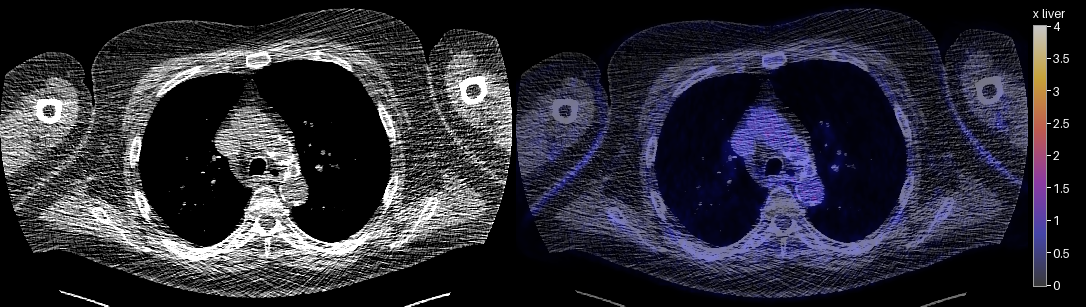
[18F]FDG PET/CT, transverse slice; CT on the left, PET fused with CT on the right.
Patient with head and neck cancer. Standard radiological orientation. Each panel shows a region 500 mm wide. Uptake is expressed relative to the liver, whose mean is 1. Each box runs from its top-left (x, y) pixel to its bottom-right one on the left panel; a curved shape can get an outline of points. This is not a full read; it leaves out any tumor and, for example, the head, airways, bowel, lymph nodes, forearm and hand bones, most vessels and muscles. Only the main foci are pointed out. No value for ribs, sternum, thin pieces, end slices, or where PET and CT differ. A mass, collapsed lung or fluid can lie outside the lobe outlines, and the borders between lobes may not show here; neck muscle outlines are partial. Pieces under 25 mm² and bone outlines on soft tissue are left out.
The slice passes through the chest.
Anatomy and uptake:
Left lower lobe: (292, 193) to (375, 241); mean uptake 0.2 times the liver's
Right lower lobe: (172, 205) to (243, 244); mean uptake 0.2 times the liver's
Left upper lobe: (253, 61) to (386, 203); mean uptake 0.1 times the liver's
Right upper lobe: (140, 76) to (249, 227); mean uptake 0.2 times the liver's
Aorta: (235, 110) to (306, 204); mean uptake 0.8 times the liver's
Left deep back muscles: (272, 240) to (308, 262); mean uptake 0.4 times the liver's
Right deep back muscles: (229, 240) to (262, 262); mean uptake 0.4 times the liver's
Left humerus: (459, 76) to (487, 104); mean uptake 0.2 times the liver's
Right humerus: (35, 99) to (62, 123); mean uptake 0.2 times the liver's
Left scapula: outline (430, 198) (437, 200) (434, 213) (418, 224) (405, 241) (397, 246) (391, 246) (411, 233); mean uptake 0.5 times the liver's
Right scapula: outline (95, 207) (102, 208) (130, 242) (148, 250) (131, 245) (116, 229) (97, 220) (91, 211)
Sternum: (246, 52) to (270, 68)
Vertebrae (parts of two levels): (249, 188) to (281, 210) and outline (256, 219) (266, 233) (277, 220) (287, 232) (294, 235) (298, 246) (290, 244) (278, 231) (268, 234) (257, 231) (247, 242) (237, 247) (235, 243) (238, 238) (251, 229) and (265, 238) to (268, 253); mean uptake 0.4 times the liver's
Right ribs: (158, 73) to (192, 95) and (130, 136) to (140, 164) and (135, 191) to (149, 219) and outline (248, 212) (251, 220) (228, 251) (194, 260) (166, 246) (167, 240) (188, 248) (217, 245) (245, 221)
Left ribs: (323, 55) to (348, 68) and (379, 106) to (394, 136) and (383, 175) to (396, 207) and outline (283, 210) (297, 228) (321, 242) (342, 243) (365, 236) (353, 249) (344, 252) (327, 253) (305, 248) (284, 222)